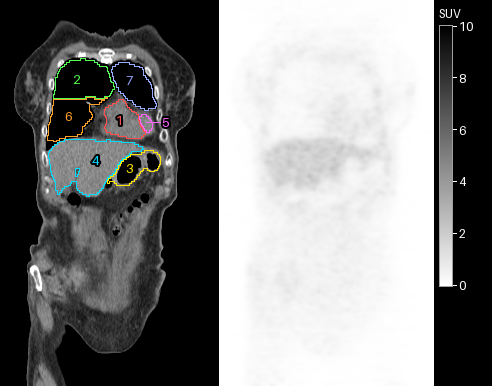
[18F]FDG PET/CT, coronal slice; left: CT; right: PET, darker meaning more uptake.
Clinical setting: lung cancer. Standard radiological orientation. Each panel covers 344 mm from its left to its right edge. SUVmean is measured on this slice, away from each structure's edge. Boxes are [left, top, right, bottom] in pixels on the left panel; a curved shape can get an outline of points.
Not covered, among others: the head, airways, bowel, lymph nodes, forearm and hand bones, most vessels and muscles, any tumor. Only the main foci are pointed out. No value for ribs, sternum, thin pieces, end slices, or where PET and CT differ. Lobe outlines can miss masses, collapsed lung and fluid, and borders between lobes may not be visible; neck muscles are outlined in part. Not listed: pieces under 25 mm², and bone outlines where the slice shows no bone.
The plane lies in the front part of the trunk.
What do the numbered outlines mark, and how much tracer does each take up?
1: right ventricle, SUVmean 0.9
2: right upper lobe, SUVmean 0.3
3: stomach, SUVmean 0.9
4: liver, SUVmean 1.7
5: myocardium
6: right middle lobe, SUVmean 0.3
7: left upper lobe, SUVmean 0.4
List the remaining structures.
Gallbladder: [63, 187, 68, 192]
Right lower lobe: [47, 141, 54, 147]
Right ilium: [30, 264, 40, 289]; SUVmean 0.6
Sternum: [98, 49, 114, 63]
Right ribs: [78, 52, 80, 57] and [57, 60, 63, 66] and [49, 81, 54, 89] and [47, 105, 51, 113] and [41, 126, 46, 136] and [43, 152, 47, 164]
Left ribs: [144, 67, 149, 76] and [154, 88, 158, 98] and [157, 111, 160, 119] and [159, 129, 166, 140] and [165, 154, 171, 164]